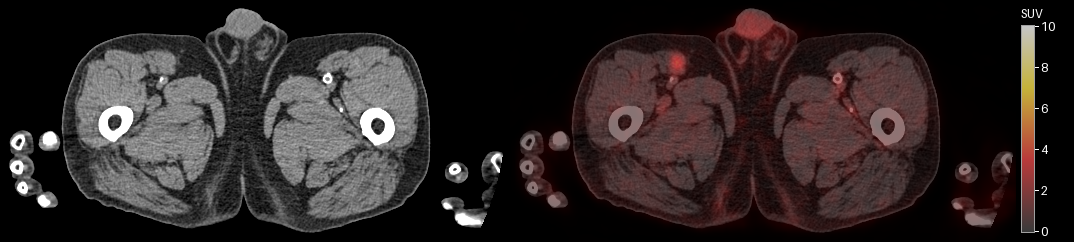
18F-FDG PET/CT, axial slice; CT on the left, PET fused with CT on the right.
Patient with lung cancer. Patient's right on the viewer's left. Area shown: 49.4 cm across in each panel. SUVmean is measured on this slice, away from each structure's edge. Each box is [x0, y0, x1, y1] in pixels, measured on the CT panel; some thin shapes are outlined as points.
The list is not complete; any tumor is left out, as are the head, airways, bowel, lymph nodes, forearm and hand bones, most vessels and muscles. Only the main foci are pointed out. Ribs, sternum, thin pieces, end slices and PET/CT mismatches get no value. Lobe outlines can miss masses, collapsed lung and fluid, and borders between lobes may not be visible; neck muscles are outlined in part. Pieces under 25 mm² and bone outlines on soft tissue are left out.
Upper thighs.
On this slice:
Left gluteus maximus: [317, 156, 393, 213]; SUVmean 0.5
Right gluteus maximus: [97, 160, 176, 209]; SUVmean 0.7
Left femur: [360, 107, 394, 145]; SUVmean 0.8
Right femur: [98, 105, 132, 141]; SUVmean 0.7